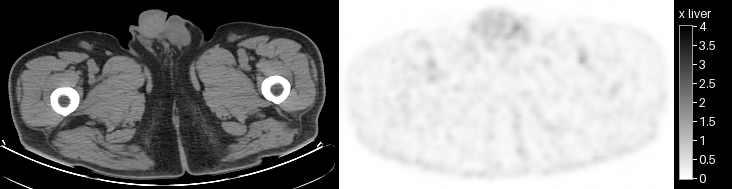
[18F]FDG PET/CT, transverse slice; CT on the left, PET in inverted gray scale on the right.
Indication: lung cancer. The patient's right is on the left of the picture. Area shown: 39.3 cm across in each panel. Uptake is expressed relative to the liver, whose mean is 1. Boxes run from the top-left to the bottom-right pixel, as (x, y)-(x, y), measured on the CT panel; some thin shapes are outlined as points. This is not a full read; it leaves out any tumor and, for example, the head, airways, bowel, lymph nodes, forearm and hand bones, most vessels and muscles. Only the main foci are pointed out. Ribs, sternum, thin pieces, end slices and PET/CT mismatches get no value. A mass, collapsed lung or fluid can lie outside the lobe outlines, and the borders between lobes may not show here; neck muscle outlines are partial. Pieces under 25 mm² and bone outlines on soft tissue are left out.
Level of the upper thighs, below the pelvic bones.
| Structure | Location | Uptake |
|---|---|---|
| left gluteus maximus | (234, 120)-(292, 155) | about 0.2 x liver |
| right gluteus maximus | (56, 129)-(146, 167) | about 0.2 x liver |
| left femur | (261, 75)-(290, 103) | about 0.4 x liver |
| right femur | (51, 87)-(79, 115) | about 0.4 x liver |